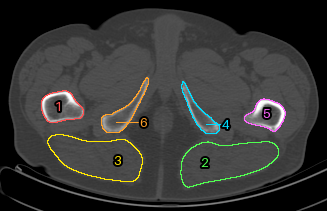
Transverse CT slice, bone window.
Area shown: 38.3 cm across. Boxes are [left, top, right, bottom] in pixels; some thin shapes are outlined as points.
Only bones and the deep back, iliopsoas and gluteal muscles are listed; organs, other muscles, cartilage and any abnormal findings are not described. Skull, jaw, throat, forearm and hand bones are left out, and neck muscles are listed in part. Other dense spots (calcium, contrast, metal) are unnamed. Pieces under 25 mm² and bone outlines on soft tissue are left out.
The slice passes through the pelvis.
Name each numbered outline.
1: right femur
2: left gluteus maximus
3: right gluteus maximus
4: left ischiopubic ramus and ischium
5: left femur
6: right ischiopubic ramus and ischium